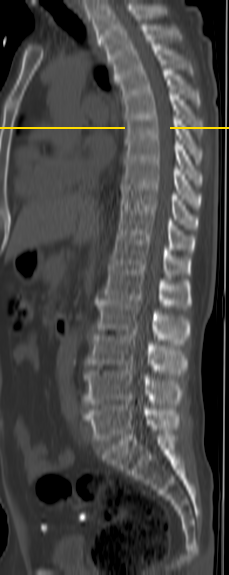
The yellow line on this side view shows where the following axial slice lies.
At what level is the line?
The line runs through the body of T7.
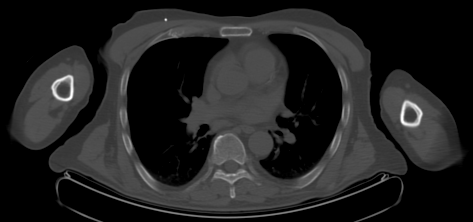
Axial CT, bone window.
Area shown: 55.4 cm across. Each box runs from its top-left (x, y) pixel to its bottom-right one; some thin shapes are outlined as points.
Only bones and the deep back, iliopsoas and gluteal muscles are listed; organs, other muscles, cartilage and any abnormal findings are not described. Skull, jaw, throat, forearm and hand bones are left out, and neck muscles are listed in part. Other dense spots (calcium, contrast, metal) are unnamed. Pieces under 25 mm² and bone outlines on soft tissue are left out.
Part of T6: (230, 185) to (234, 197). T7 vertebra: (213, 134) to (245, 164) and (212, 170) to (258, 184). Left 3rd rib at (294, 28) to (325, 49). Left 4th rib at (338, 69) to (347, 90). Left 5th rib at (342, 105) to (349, 124). Left 6th rib: (330, 134) to (340, 155). Left 7th rib at outline (322, 163) (325, 164) (323, 168) (312, 181) (300, 188) (295, 187) (300, 178). Left 8th rib at (249, 165) to (263, 179). Right 3rd rib at (150, 31) to (174, 44). Right 4th rib: (120, 70) to (128, 94). Right 5th rib at (120, 109) to (126, 126). Right 6th rib: (123, 135) to (132, 154). Right 7th rib: (136, 164) to (157, 190). Right 8th rib: (184, 164) to (212, 191). The sternum is at (220, 26) to (251, 36). Left humerus: (400, 99) to (422, 127). Right humerus: (51, 74) to (74, 101). The left deep back muscles are at (236, 180) to (270, 197). Right deep back muscles at (196, 181) to (227, 199).